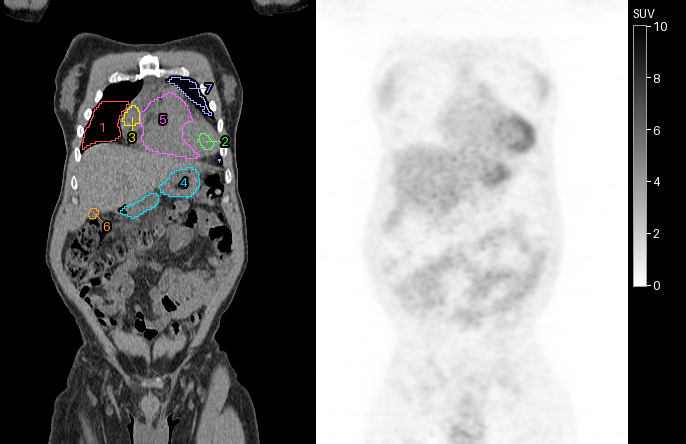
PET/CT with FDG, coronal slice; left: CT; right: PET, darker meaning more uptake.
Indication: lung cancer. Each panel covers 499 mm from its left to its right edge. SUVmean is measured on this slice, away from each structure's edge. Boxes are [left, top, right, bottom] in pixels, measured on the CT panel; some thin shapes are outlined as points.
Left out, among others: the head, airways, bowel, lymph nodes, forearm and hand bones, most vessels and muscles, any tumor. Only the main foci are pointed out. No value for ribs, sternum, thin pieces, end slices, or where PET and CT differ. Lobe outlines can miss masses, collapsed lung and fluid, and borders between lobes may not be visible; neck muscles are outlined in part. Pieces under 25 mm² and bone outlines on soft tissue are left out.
The plane lies in the front part of the trunk.
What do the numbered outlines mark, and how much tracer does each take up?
1: middle lobe of the right lung, mean SUV 0.5
2: left ventricle, mean SUV 4.2
3: right atrium, mean SUV 1.9
4: stomach with its contents, mean SUV 2.5
5: right ventricle, mean SUV 2.1
6: gallbladder, mean SUV 1.3
7: upper lobe of the left lung, mean SUV 0.4
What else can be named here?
Liver: [68, 142, 188, 229]; mean SUV 2.5
Upper lobe of the right lung: [102, 82, 142, 100]; mean SUV 0.5
Heart muscle: [183, 120, 218, 154]; mean SUV 3.3
Sternum: [139, 56, 159, 78]
Right ribs: [110, 73, 119, 81] and [96, 92, 102, 102] and [85, 111, 91, 119] and [77, 126, 83, 136] and [75, 148, 79, 160] and [71, 176, 76, 188]
Left ribs: [181, 67, 187, 76] and [199, 86, 205, 95] and [208, 101, 213, 111] and [218, 120, 221, 132] and [219, 144, 225, 154] and [225, 169, 229, 183]